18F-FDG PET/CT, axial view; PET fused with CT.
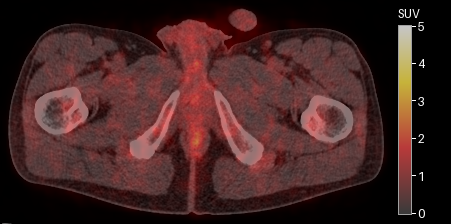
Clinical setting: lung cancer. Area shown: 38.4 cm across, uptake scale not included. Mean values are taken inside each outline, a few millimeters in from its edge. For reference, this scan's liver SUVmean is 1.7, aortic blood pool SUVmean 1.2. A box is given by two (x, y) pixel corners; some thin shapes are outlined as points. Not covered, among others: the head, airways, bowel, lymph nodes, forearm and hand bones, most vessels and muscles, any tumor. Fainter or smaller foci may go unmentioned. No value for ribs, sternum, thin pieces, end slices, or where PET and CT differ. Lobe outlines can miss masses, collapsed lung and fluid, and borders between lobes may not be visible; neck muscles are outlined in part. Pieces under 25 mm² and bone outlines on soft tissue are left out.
Pelvis.
| Structure | Location | Uptake |
|---|---|---|
| left gluteus maximus | (215, 144)-(360, 197) | SUVmean about 0.5 |
| right gluteus maximus | (27, 133)-(171, 192) | SUVmean about 0.5 |
| left iliopsoas | (295, 81)-(311, 97) | - |
| right iliopsoas | (80, 73)-(100, 94) | SUVmean about 0.6 |
| left inferior pubic (ischiopubic) ramus and ischium | outline (213, 90) (220, 92) (237, 123) (262, 146) (262, 154) (251, 165) (241, 162) (233, 152) (221, 125) | SUVmean about 0.9 |
| right inferior pubic (ischiopubic) ramus and ischium | outline (175, 90) (179, 90) (179, 97) (154, 152) (149, 157) (133, 156) (130, 143) (157, 122) (164, 104) | SUVmean about 1.0 |
| left femur | (300, 95)-(353, 143) | SUVmean about 0.8 |
| right femur | (34, 87)-(87, 134) | SUVmean about 0.7 |